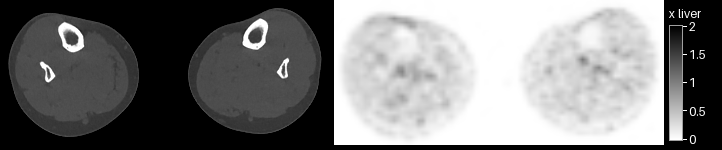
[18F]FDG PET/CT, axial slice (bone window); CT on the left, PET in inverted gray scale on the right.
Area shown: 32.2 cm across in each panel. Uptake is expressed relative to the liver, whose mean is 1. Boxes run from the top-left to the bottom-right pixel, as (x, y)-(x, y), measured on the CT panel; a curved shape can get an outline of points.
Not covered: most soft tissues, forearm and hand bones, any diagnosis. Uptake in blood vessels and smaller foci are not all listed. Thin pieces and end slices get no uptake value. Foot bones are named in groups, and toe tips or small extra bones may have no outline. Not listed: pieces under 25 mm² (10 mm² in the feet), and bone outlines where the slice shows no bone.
The slice passes through the lower legs.
[{"structure": "left fibula", "location": "(277, 57)-(288, 78)"}, {"structure": "right fibula", "location": "(41, 60)-(55, 82)"}, {"structure": "left tibia", "location": "(242, 17)-(268, 50)", "uptake": "mean uptake 0.1 times the liver's"}, {"structure": "right tibia", "location": "(57, 20)-(84, 53)", "uptake": "mean uptake 0.1 times the liver's"}]